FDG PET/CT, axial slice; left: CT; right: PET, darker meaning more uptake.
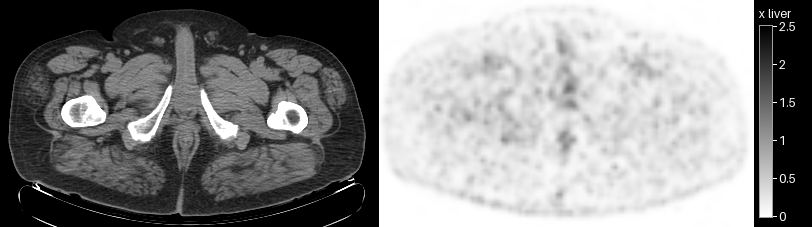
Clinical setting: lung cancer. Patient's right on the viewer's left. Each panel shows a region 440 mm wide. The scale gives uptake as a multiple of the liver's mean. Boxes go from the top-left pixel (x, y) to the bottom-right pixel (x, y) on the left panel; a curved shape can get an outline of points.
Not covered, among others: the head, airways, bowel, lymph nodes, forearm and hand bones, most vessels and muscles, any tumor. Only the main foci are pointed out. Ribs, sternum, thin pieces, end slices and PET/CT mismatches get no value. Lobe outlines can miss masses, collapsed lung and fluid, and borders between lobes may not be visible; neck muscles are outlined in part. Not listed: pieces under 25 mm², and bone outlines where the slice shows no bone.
Pelvis.
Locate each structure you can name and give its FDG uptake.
The left gluteus maximus is at (204, 144) to (318, 197), about 0.2 x liver. The right gluteus maximus is at (55, 137) to (162, 193), about 0.2 x liver. Left iliopsoas muscle: (278, 92) to (284, 99). Right iliopsoas muscle at (84, 81) to (97, 96). Left ischiopubic ramus and ischium, outline (201, 90) (213, 110) (223, 120) (236, 125) (234, 136) (221, 138) (215, 131) (201, 102), about 0.3 x liver. Right ischiopubic ramus and ischium outline (169, 86) (169, 100) (154, 134) (143, 142) (134, 139) (128, 129) (129, 123) (149, 115): about 0.5 x liver. Left femur, (267, 101) to (307, 132), about 0.4 x liver. Right femur (61, 95) to (104, 126): about 0.5 x liver.